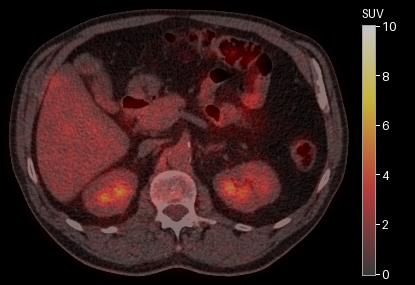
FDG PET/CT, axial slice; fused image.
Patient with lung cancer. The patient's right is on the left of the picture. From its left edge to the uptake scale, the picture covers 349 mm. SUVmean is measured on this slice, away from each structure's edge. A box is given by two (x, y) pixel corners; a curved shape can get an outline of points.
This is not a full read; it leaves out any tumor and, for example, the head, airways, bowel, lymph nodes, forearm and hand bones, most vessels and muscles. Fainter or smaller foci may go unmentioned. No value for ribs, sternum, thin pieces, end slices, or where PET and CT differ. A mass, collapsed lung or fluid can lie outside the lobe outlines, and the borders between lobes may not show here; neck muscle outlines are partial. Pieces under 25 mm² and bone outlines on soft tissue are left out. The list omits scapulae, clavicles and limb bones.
Abdomen.
The left adrenal gland is at (202, 144)-(226, 151). Gallbladder: outline (77, 57) (92, 57) (93, 61) (97, 61) (101, 76) (109, 82) (109, 101) (113, 102) (113, 106) (102, 106) (102, 102) (93, 97) (93, 82) (98, 81) (98, 73) (81, 72) (73, 64). Left kidney (214, 161)-(280, 210): SUVmean 2.5, above the liver. The right kidney is at (85, 169)-(138, 218), SUVmean 3.0, above the liver. Liver, (35, 65)-(130, 205), SUVmean 2.0. Pancreas (143, 94)-(184, 118) and (143, 123)-(163, 131): SUVmean 1.9, similar to the liver. Stomach: (131, 73)-(155, 89). Aorta, (168, 144)-(192, 164), SUVmean 2.0, similar to the liver. The inferior vena cava is at (139, 140)-(159, 151). Portal and splenic vein: (143, 115)-(176, 126) and (181, 111)-(209, 126). Left deep back muscles (185, 223)-(263, 264): SUVmean 0.7. Right deep back muscles, (89, 231)-(172, 264), SUVmean 0.6. The left psoas is at (202, 190)-(213, 210). Right psoas at (139, 190)-(151, 214). Vertebra, (150, 170)-(215, 234), SUVmean 1.7. The right ribs are at (28, 159)-(37, 183) and (67, 219)-(83, 231) and (102, 227)-(117, 232). The left ribs are at (319, 86)-(329, 112) and (318, 170)-(329, 191) and (273, 218)-(289, 228) and (235, 224)-(250, 231).
Increased uptake in or close to the left kidney lies at (225, 182)-(245, 196); peak SUV 5.0 in this picture. On PET there is increased uptake at (100, 192)-(111, 202) and (113, 185)-(127, 197), in or next to the right kidney (highest among them: peak SUV 5.5 in this picture).